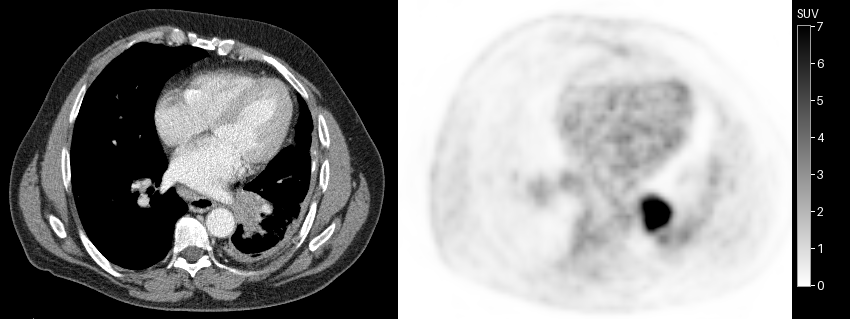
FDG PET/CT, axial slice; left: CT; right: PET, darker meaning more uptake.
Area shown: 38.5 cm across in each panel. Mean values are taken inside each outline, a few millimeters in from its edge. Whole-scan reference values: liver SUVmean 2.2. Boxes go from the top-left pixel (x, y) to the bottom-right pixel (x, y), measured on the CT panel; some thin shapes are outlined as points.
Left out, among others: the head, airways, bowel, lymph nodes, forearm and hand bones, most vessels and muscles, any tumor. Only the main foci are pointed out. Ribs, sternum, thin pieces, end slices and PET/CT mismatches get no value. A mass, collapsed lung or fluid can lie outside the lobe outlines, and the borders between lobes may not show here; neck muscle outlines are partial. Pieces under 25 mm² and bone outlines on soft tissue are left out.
The slice passes through the chest.
Lower lobe of the left lung at (261, 184) to (298, 221) and (231, 229) to (263, 252) and (246, 185) to (259, 190). Lower lobe of the right lung (73, 151) to (186, 268): mean SUV 0.5, well below the liver. Middle lobe of the right lung (70, 43) to (206, 185): mean SUV 0.4, well below the liver. Upper lobe of the left lung, outline (300, 97) (311, 117) (310, 181) (305, 204) (290, 198) (280, 182) (277, 187) (265, 184) (260, 188) (249, 187) (270, 160) (294, 144) (301, 114), mean SUV 0.4, well below the liver. Heart muscle outline (261, 79) (277, 79) (285, 83) (293, 97) (293, 121) (279, 153) (260, 167) (247, 168) (246, 163) (265, 151) (280, 130) (286, 110) (281, 89) (273, 84) (264, 85) (229, 124) (211, 133) (207, 125) (238, 94): mean SUV 2.1, similar to the liver. Left atrium, (172, 137) to (245, 191), mean SUV 1.9, similar to the liver. Right atrium, (154, 94) to (203, 150), mean SUV 1.9, similar to the liver. The left ventricle is at (210, 85) to (285, 162), mean SUV 2.2, similar to the liver. Right ventricle, (181, 69) to (263, 125), mean SUV 1.6, below the liver. Aorta, (206, 208) to (234, 238), mean SUV 2.0, similar to the liver. Left paraspinal muscles (197, 269) to (237, 290): mean SUV 0.8. The right paraspinal muscles are at (147, 269) to (188, 291), mean SUV 0.9. Left scapula at (310, 226) to (333, 250). The right scapula is at (50, 217) to (64, 236). The sternum is at (193, 38) to (217, 48). Vertebra: (175, 219) to (208, 250) and (174, 260) to (209, 275). Right ribs at (70, 86) to (85, 122) and (63, 151) to (69, 190) and outline (83, 238) (99, 251) (112, 270) (120, 276) (112, 275) (93, 259) (84, 245). Left ribs: (285, 72) to (306, 98) and (320, 117) to (328, 147) and (320, 162) to (328, 191) and (297, 205) to (314, 247) and (212, 257) to (241, 274).
There is a focus of increased uptake in the chest, left of the midline, next to the lower lobe of the left lung (peak above the display maximum of SUV 7), at (239, 194) to (275, 242).